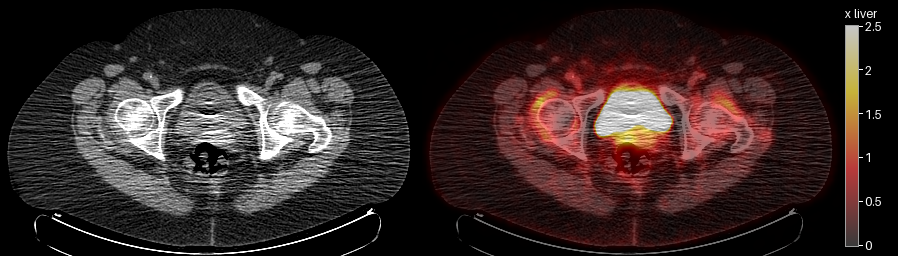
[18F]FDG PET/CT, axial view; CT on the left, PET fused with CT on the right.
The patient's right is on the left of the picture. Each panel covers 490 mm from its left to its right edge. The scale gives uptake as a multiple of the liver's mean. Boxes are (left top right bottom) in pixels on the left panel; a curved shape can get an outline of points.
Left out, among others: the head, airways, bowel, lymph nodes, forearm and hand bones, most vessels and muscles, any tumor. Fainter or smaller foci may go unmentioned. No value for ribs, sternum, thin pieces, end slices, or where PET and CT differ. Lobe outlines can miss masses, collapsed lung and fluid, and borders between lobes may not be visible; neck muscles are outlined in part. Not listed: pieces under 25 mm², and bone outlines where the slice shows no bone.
The slice passes through the pelvis.
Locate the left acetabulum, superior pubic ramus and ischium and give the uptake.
Outline 241,87 264,99 268,125 291,139 269,158 259,157 262,150 259,113 252,105 244,104 240,100; mean uptake 0.5 times the liver's.
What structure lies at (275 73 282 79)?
Left femoral artery.
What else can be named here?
Left femoral vein: (265 77 273 87)
Right gluteus minimus: (98 125 107 136)
Right femoral artery: (143 73 151 80)
Right femoral vein: (150 77 158 88)
Right gluteus medius: (76 117 103 146); mean uptake 0.4 times the liver's
Left gluteus maximus: (236 152 334 213); mean uptake 0.3 times the liver's
Right iliopsoas: (118 78 142 94); mean uptake 0.5 times the liver's
Right femur: (114 98 153 137); mean uptake 0.5 times the liver's
Right hip bone around the acetabulum: outline 177,90 180,92 180,101 166,112 163,121 160,139 163,159 159,159 136,146 130,139 133,136 139,137 156,126 157,115 149,101 153,97; mean uptake 0.6 times the liver's
Right gluteus maximus: outline 84,146 93,147 160,179 188,202 188,210 182,214 168,213 112,185 85,158; mean uptake 0.3 times the liver's
Left femur: (272 101 331 150); mean uptake 0.5 times the liver's
Urinary bladder: (180 82 242 128); peak above 2.5 times the liver's mean, the top of the scale
Left iliopsoas: (282 78 314 108); mean uptake 0.6 times the liver's
There is also increased uptake at (203 137 208 140) (peak uptake 2.1 times the liver's mean).